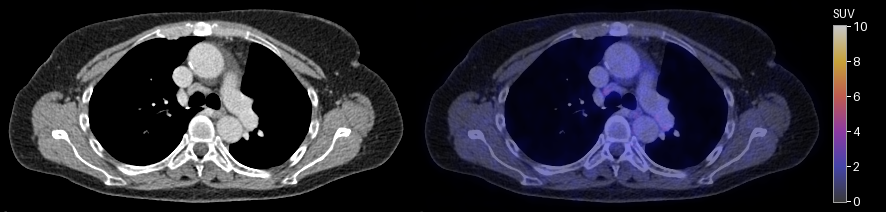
18F-FDG PET/CT, axial view; left: CT; right: fused PET/CT.
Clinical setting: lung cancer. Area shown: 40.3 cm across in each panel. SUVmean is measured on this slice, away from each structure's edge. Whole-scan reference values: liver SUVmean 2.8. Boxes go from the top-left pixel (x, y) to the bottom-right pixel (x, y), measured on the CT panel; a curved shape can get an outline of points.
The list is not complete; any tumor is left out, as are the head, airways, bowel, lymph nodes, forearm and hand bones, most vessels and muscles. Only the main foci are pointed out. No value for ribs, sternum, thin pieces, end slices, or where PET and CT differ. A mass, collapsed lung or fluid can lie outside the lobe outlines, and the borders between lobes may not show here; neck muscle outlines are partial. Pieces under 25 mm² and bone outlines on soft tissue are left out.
Chest.
Anatomy and uptake:
- Left lower lobe: (229, 132) to (285, 168); SUVmean 0.5, well below the liver
- Right lower lobe: (176, 126) to (187, 145)
- Left upper lobe: (242, 44) to (310, 157); SUVmean 0.4, well below the liver
- Right upper lobe: (89, 37) to (201, 165); SUVmean 0.5, well below the liver
- Aorta: (189, 43) to (224, 77) and (217, 115) to (242, 142); SUVmean 1.7, below the liver
- Pulmonary artery: (223, 75) to (256, 125); SUVmean 1.7, below the liver
- Left deep back muscles: (205, 164) to (231, 182); SUVmean 1.0
- Right deep back muscles: (169, 163) to (195, 180); SUVmean 0.9
- Left scapula: outline (342, 127) (349, 130) (346, 136) (338, 137) (330, 151) (322, 159) (300, 171) (295, 182) (287, 180) (324, 154) (330, 147) (336, 131)
- Right scapula: outline (55, 130) (63, 130) (66, 133) (69, 141) (82, 159) (121, 180) (107, 183) (107, 178) (102, 171) (82, 161) (65, 139) (55, 138) (52, 135)
- Sternum: (191, 22) to (213, 35)
- Vertebrae (parts of two levels): (189, 115) to (213, 136) and (171, 138) to (198, 168) and (205, 140) to (228, 171) and (197, 164) to (202, 174)
- Right ribs: (139, 32) to (156, 40) and (83, 87) to (91, 102) and (80, 115) to (88, 130) and outline (184, 136) (187, 140) (185, 146) (159, 170) (135, 174) (120, 170) (119, 168) (126, 164) (148, 166) (165, 160) and (91, 140) to (102, 156)
- Left ribs: (248, 35) to (278, 54) and (308, 89) to (316, 105) and (309, 121) to (318, 137) and outline (218, 140) (238, 163) (267, 172) (267, 176) (251, 176) (239, 173) (232, 168) (218, 149) (216, 145) and (291, 148) to (304, 165)